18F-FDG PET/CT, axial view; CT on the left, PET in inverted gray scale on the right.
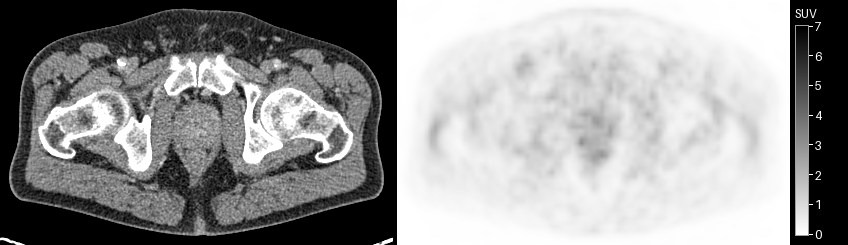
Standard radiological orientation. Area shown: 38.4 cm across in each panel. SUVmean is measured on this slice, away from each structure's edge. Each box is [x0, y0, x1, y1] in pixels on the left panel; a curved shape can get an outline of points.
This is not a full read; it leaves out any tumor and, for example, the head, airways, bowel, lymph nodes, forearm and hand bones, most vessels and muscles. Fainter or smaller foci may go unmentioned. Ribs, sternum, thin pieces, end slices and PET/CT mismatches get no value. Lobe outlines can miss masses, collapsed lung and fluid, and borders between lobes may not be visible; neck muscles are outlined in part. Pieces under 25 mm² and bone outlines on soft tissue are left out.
Pelvis.
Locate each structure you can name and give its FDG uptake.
[{"structure": "left femoral artery", "location": "[274, 60, 281, 68]"}, {"structure": "right femoral artery", "location": "[117, 57, 125, 66]"}, {"structure": "left femoral vein", "location": "[260, 60, 273, 73]"}, {"structure": "right femoral vein", "location": "[126, 58, 136, 68]"}, {"structure": "left gluteus maximus", "location": "[216, 160, 361, 222]", "uptake": "SUVmean 0.5"}, {"structure": "right gluteus maximus", "location": "[31, 157, 179, 222]", "uptake": "SUVmean 0.6"}, {"structure": "left iliopsoas", "location": "[288, 67, 324, 102]", "uptake": "SUVmean 0.8"}, {"structure": "right iliopsoas", "location": "[79, 69, 111, 88]", "uptake": "SUVmean 0.8"}, {"structure": "left acetabulum, superior pubic ramus and ischium", "location": "[243, 83, 282, 163]", "uptake": "SUVmean 1.1"}, {"structure": "left pubic bone", "location": "[199, 57, 233, 94]", "uptake": "SUVmean 1.4"}, {"structure": "right ischium", "location": "[116, 115, 152, 171]", "uptake": "SUVmean 1.2"}, {"structure": "right pubic bone", "location": "[163, 57, 195, 96]", "uptake": "SUVmean 1.4"}, {"structure": "left femur", "location": "[260, 87, 352, 162]", "uptake": "SUVmean 0.6"}, {"structure": "right femur", "location": "[39, 88, 129, 158]", "uptake": "SUVmean 0.7"}]